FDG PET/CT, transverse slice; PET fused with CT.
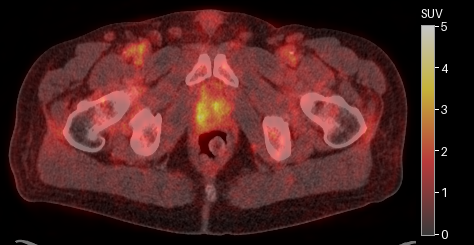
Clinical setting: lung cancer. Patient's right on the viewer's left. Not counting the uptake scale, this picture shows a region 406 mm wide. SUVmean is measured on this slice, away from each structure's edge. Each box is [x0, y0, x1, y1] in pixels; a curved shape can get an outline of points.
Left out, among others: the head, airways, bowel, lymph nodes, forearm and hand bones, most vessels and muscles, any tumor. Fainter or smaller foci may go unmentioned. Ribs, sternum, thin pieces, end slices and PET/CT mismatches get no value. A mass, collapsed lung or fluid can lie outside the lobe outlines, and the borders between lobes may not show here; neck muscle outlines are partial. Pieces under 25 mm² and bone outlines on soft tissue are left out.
Pelvis.
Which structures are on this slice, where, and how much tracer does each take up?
On this slice:
Right femoral artery: [128, 45, 135, 52]
Left gluteus maximus: [230, 147, 369, 207]; SUVmean 0.6
Right gluteus maximus: [44, 147, 189, 206]; SUVmean 0.6
Left iliopsoas: [298, 57, 332, 87]; SUVmean 1.1
Right iliopsoas: [91, 54, 130, 84]; SUVmean 0.8
Left ischium: [262, 116, 291, 161]; SUVmean 1.5
Left pubic body: [213, 53, 237, 87]; SUVmean 1.5
Right ischium: [130, 111, 161, 155]; SUVmean 1.4
Right hip bone: [185, 53, 211, 86]; SUVmean 1.5
Coccyx or lowest sacrum: [205, 185, 215, 200]
Left femur: [299, 92, 366, 147]; SUVmean 0.9
Right femur: [63, 85, 138, 151]; SUVmean 0.9